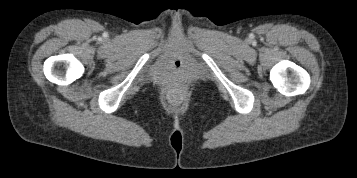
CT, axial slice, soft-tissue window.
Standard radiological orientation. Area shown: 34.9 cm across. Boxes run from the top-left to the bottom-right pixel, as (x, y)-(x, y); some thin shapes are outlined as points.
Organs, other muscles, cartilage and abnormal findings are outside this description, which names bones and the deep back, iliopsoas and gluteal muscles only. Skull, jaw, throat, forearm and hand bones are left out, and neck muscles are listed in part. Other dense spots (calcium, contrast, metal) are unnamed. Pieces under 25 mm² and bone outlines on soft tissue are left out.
Pelvis.
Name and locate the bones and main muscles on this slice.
| Structure | Location |
|---|---|
| left inferior pubic (ischiopubic) ramus and ischium | outline (202, 55) (211, 57) (225, 78) (251, 92) (254, 100) (247, 113) (239, 113) (235, 108) (232, 95) (208, 68) |
| right inferior pubic (ischiopubic) ramus and ischium | outline (145, 54) (147, 59) (124, 90) (117, 108) (114, 111) (102, 109) (99, 105) (101, 92) (120, 84) |
| left femur | (270, 60)-(310, 96) |
| right femur | (43, 53)-(84, 85) |
| left gluteus maximus | (205, 103)-(306, 148) |
| right gluteus maximus | (48, 98)-(147, 145) |
| left iliopsoas | (261, 49)-(280, 63) |
| right iliopsoas | (75, 46)-(90, 59) |